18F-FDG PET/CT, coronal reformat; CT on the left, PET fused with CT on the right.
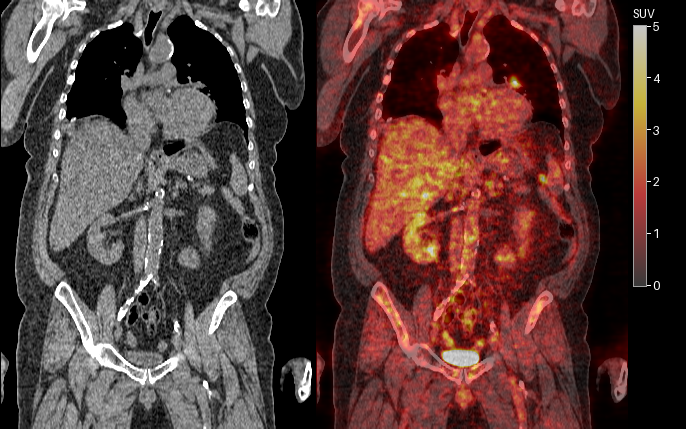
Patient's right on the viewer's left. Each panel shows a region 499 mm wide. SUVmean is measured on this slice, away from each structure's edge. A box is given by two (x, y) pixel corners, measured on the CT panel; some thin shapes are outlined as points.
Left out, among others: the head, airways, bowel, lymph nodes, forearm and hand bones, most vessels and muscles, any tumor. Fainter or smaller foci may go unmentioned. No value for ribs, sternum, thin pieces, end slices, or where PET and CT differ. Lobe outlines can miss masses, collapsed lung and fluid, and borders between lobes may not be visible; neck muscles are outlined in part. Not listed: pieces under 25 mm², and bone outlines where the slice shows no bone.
The plane lies in the middle of the trunk.
| Structure | Location | Uptake |
|---|---|---|
| left adrenal gland | (171, 178)-(184, 198) | - |
| right adrenal gland | (129, 193)-(134, 199) | - |
| urinary bladder | (125, 350)-(162, 366) | peak above SUV 5, the top of the scale |
| left kidney | (196, 206)-(215, 250) | SUVmean 1.9 |
| right kidney | (86, 214)-(123, 263) | SUVmean 3.1 |
| liver | (49, 120)-(142, 250) | SUVmean 2.4 |
| left lower lobe | (216, 111)-(246, 138) and (164, 144)-(182, 154) | SUVmean 0.2 |
| right lower lobe | (66, 97)-(125, 125) | SUVmean 0.5 |
| right middle lobe | (66, 84)-(121, 106) | SUVmean 0.5 |
| left upper lobe | (168, 17)-(243, 111) and (204, 88)-(207, 93) | SUVmean 0.5 |
| right upper lobe | (72, 24)-(140, 89) | SUVmean 0.5 |
| pancreas | (197, 185)-(213, 194) | SUVmean 1.3 |
| spleen | (230, 154)-(246, 194) | SUVmean 1.6 |
| stomach | (163, 150)-(213, 179) | SUVmean 1.6 |
| myocardium | outline (179, 88) (195, 88) (203, 92) (212, 99) (215, 108) (209, 125) (201, 134) (184, 140) (172, 140) (165, 136) (162, 124) (173, 133) (185, 133) (195, 129) (202, 123) (207, 110) (204, 101) (199, 96) (191, 95) (190, 93) (171, 96) (172, 92) | SUVmean 1.5 |
| left atrium | (145, 94)-(168, 121) | - |
| right atrium | (122, 96)-(152, 130) | SUVmean 2.0 |
| left ventricle | (163, 94)-(206, 132) | SUVmean 2.0 |
| aorta | (145, 189)-(162, 269) and (149, 39)-(170, 63) | SUVmean 2.1 |
| left common iliac artery | (151, 270)-(158, 286) | - |
| left iliac artery | (174, 320)-(179, 332) | - |
| right common iliac artery | (135, 270)-(151, 291) | SUVmean 2.0 |
| right iliac artery | outline (129, 298) (132, 299) (128, 303) (128, 306) (126, 307) (126, 310) (123, 313) (123, 316) (120, 319) (117, 319) (118, 313) (122, 305) | - |
| left external iliac or femoral vein | (172, 332)-(181, 351) | SUVmean 2.1 |
| right iliac vein | (115, 324)-(121, 340) | - |
| inferior vena cava | (133, 215)-(145, 269) and (127, 120)-(150, 156) and (136, 182)-(140, 194) | SUVmean 1.8 |
| portal and splenic vein | (191, 182)-(198, 186) | - |
| pulmonary artery | (141, 64)-(174, 83) | SUVmean 1.8 |
| left gluteus medius | (229, 313)-(246, 344) | SUVmean 1.2 |
| right gluteus medius | (42, 313)-(61, 355) | SUVmean 1.3 |
| left gluteus minimus | (219, 311)-(234, 340) | SUVmean 1.1 |
| right gluteus minimus | (60, 305)-(75, 346) | SUVmean 1.4 |
| left iliopsoas | (183, 294)-(220, 379) | SUVmean 1.1 |
| right iliopsoas | (75, 288)-(114, 344) and (69, 367)-(87, 394) | SUVmean 1.1 |
| left ilium | outline (227, 290) (234, 292) (235, 301) (224, 309) (217, 327) (212, 332) (209, 332) (210, 324) (219, 302) | SUVmean 2.1 |
| left pubic bone | (148, 356)-(182, 383) | SUVmean 2.0 |
| right ilium, acetabulum and pubic bone | outline (62, 281) (67, 283) (72, 292) (73, 299) (87, 324) (93, 344) (107, 343) (126, 362) (133, 367) (143, 369) (145, 371) (145, 381) (143, 383) (133, 379) (122, 370) (116, 370) (111, 366) (101, 364) (83, 346) (82, 337) (73, 318) (65, 305) (55, 295) (55, 290) | SUVmean 1.7 |
| left humerus | (255, 0)-(279, 16) | SUVmean 1.2 |
| right humerus | (27, 0)-(62, 63) | SUVmean 1.6 |
| left scapula | (239, 0)-(248, 10) | - |
| right scapula | (62, 0)-(84, 20) | SUVmean 1.4 |
| right ribs | (108, 21)-(121, 29) and (91, 30)-(98, 36) and (80, 45)-(85, 51) and (71, 60)-(76, 68) and (68, 75)-(74, 83) and (61, 94)-(65, 102) and (59, 109)-(64, 119) and (54, 131)-(59, 140) and (53, 150)-(57, 156) and (53, 174)-(57, 181) | - |
| left ribs | (195, 21)-(205, 29) and (214, 34)-(221, 40) and (227, 47)-(231, 55) and (235, 64)-(240, 72) and (241, 82)-(246, 91) and (243, 99)-(248, 108) and (246, 118)-(251, 126) and (249, 142)-(252, 149) and (249, 161)-(253, 169) and (249, 184)-(252, 188) | - |
Increased uptake in or close to the right kidney lies at (93, 230)-(95, 233), (101, 214)-(107, 216) and (109, 247)-(117, 256); brightest of these: peak above SUV 5, the top of the scale.
A focus of increased uptake lies in the chest, left of the midline, next to the left upper lobe, at (194, 77)-(201, 85); peak above SUV 5, the top of the scale.
There is also increased uptake at (224, 176)-(229, 181) (peak above SUV 5, the top of the scale).